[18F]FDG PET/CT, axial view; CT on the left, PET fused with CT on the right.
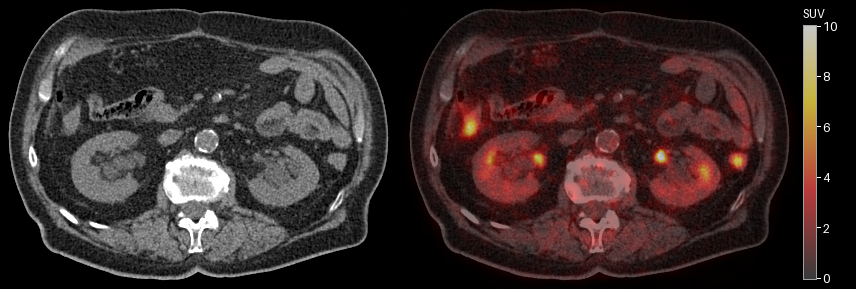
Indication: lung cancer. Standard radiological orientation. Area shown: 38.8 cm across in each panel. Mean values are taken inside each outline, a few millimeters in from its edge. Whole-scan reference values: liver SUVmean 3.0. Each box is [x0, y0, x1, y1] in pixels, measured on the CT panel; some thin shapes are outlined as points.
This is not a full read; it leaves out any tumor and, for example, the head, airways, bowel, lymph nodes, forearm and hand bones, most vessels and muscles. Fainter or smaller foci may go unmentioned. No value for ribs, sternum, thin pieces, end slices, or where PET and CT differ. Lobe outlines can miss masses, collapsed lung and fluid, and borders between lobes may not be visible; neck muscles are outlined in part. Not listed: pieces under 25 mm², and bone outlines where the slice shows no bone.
The slice passes through the abdomen.
Left kidney [249, 146, 319, 205]: SUVmean 2.9, similar to the liver. The right kidney is at [72, 130, 137, 202], SUVmean 2.5, below the liver. Liver at [47, 113, 49, 125]. Pancreas: [181, 104, 192, 111]. The aorta is at [195, 129, 219, 151], SUVmean 1.6, below the liver. Inferior vena cava, [158, 129, 180, 145], SUVmean 1.1, well below the liver. Left deep back muscles, [204, 218, 277, 259], SUVmean 1.1. The right deep back muscles are at [112, 224, 188, 257], SUVmean 1.2. Left psoas at [226, 175, 234, 203]. Right psoas at [157, 189, 166, 208]. Vertebrae (parts of two levels), [166, 158, 228, 191] and [164, 180, 191, 203] and [206, 210, 219, 226] and [178, 218, 212, 253], SUVmean 1.8. The right ribs are at [29, 146, 35, 165] and [60, 209, 77, 222] and [89, 221, 106, 228]. Left rib: [330, 190, 343, 209].
Increased uptake in or close to the left kidney lies at [254, 149, 266, 163] and [297, 165, 308, 181]; highest among them: peak above SUV 10, the top of the scale. Increased uptake in or close to the right kidney lies at [85, 151, 93, 166] and [132, 153, 141, 165]; highest among them: peak SUV 8.1 in this picture.
There is also increased uptake at [331, 155, 341, 166] (peak SUV 7.9 in this picture), outside the named organs. Uptake is also increased at [62, 117, 75, 136] (peak SUV 8.9 in this picture).